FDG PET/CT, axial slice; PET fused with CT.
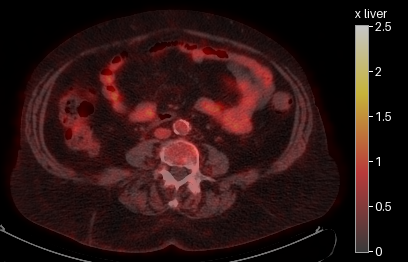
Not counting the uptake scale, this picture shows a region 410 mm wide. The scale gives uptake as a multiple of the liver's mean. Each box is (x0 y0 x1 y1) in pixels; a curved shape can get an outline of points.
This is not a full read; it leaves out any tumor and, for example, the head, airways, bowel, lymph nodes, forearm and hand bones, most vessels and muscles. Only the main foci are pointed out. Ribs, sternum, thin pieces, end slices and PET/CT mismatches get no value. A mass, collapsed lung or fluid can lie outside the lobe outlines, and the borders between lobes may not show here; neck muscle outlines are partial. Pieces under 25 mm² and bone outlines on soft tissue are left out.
The slice passes through the abdomen.
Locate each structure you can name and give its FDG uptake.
Aorta: (172 119 191 134). Inferior vena cava at (154 128 170 138). Left deep back muscles, (182 187 231 217), mean uptake 0.3 times the liver's. The right deep back muscles are at (121 180 168 214), mean uptake 0.3 times the liver's. Left psoas (207 147 227 174): mean uptake 0.3 times the liver's. Right psoas, (128 140 154 166), mean uptake 0.3 times the liver's. The vertebrae (parts of two levels) are at (154 140 213 191) and (166 181 170 185) and (188 184 194 191) and (169 199 177 206), mean uptake 0.7 times the liver's.